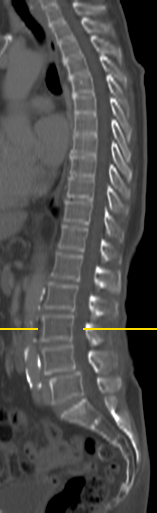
The yellow line on this side view shows where the following axial slice lies.
Level: L3.
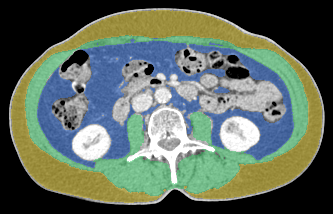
Axial CT, soft-tissue window, with three tissues tinted.
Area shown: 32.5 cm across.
Body composition at L3:
Green: skeletal muscle, 99 cm²
Blue: visceral fat, 103 cm²
Yellow: subcutaneous fat, 119 cm²